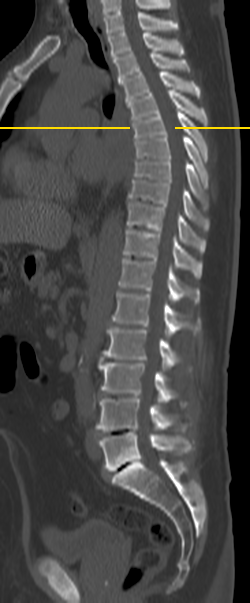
The yellow line on this side view shows where the following axial slice lies.
The line crosses the T6 vertebral body.
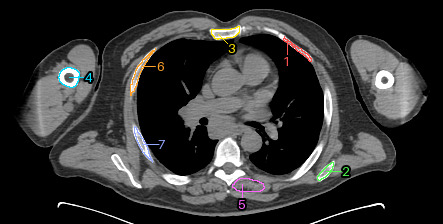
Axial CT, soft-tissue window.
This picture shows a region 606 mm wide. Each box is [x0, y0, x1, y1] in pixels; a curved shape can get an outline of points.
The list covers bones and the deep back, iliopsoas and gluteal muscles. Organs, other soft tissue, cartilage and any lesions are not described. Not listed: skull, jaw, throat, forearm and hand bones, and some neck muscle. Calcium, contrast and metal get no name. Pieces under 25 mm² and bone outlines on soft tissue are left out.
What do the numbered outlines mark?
1: left rib
2: left scapula
3: sternum
4: right humerus
5: left deep back muscles
6: right rib
7: right rib
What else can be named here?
T6 vertebra: [215, 138, 239, 166] and [215, 170, 245, 183]
Left humerus: [375, 70, 393, 88]
Right scapula: outline 114,154 119,157 132,178 139,184 139,187 132,183 125,171 117,167 112,160 112,155
Right deep back muscles: [194, 178, 225, 193]
Right rib: [163, 175, 190, 184]
Left ribs: [325, 90, 331, 125] and outline 320,145 320,152 314,163 302,175 295,179 286,180 297,173